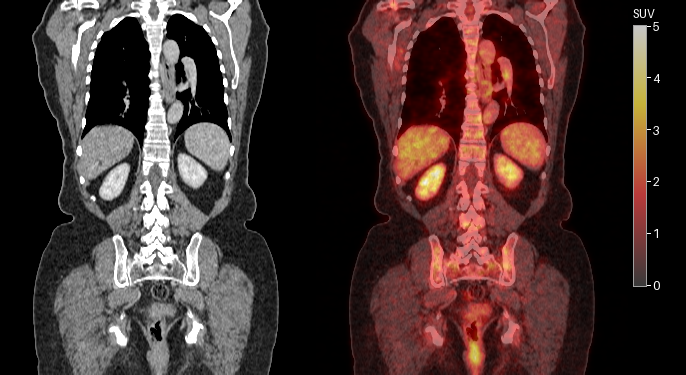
18F-FDG PET/CT, coronal reformat; CT on the left, PET fused with CT on the right.
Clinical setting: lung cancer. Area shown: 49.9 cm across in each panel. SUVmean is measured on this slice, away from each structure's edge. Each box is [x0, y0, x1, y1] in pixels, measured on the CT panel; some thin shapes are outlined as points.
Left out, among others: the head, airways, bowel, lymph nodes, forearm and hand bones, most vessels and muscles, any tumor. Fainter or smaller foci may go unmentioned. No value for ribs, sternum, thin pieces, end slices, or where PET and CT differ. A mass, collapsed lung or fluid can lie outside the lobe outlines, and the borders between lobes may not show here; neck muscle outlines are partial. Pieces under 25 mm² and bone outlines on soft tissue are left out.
The plane lies in the back part of the trunk.
[{"structure": "left kidney", "location": "[178, 154, 205, 188]", "uptake": "SUVmean 2.9, similar to the liver"}, {"structure": "right kidney", "location": "[98, 163, 128, 200]", "uptake": "SUVmean 3.5, above the liver"}, {"structure": "liver", "location": "[80, 126, 133, 179]", "uptake": "SUVmean 2.6"}, {"structure": "left lower lobe", "location": "[175, 66, 229, 138] and [176, 64, 182, 81]", "uptake": "SUVmean 0.7, well below the liver"}, {"structure": "right lower lobe", "location": "[82, 54, 149, 145]", "uptake": "SUVmean 0.7, well below the liver"}, {"structure": "left upper lobe", "location": "[166, 15, 218, 66]", "uptake": "SUVmean 0.5, well below the liver"}, {"structure": "right upper lobe", "location": "[90, 17, 148, 85]", "uptake": "SUVmean 0.5, well below the liver"}, {"structure": "spleen", "location": "[184, 124, 228, 171]", "uptake": "SUVmean 2.3, similar to the liver"}, {"structure": "aorta", "location": "[162, 39, 179, 63] and [166, 101, 182, 123]", "uptake": "SUVmean 1.9, below the liver"}, {"structure": "pulmonary artery", "location": "[183, 58, 195, 80]"}, {"structure": "left deep back muscles", "location": "[165, 208, 187, 233]", "uptake": "SUVmean 0.8"}, {"structure": "left gluteus maximus", "location": "[208, 264, 251, 374]", "uptake": "SUVmean 0.6"}, {"structure": "right gluteus maximus", "location": "[56, 264, 106, 374]", "uptake": "SUVmean 0.7"}, {"structure": "left gluteus medius", "location": "[199, 238, 221, 288]", "uptake": "SUVmean 0.7"}, {"structure": "right gluteus medius", "location": "[94, 236, 114, 288]", "uptake": "SUVmean 0.7"}, {"structure": "left ilium", "location": "[184, 232, 200, 284]", "uptake": "SUVmean 1.9"}, {"structure": "left ischium", "location": "[184, 321, 202, 344]", "uptake": "SUVmean 1.2"}, {"structure": "left hip bone", "location": "[187, 309, 192, 318]"}, {"structure": "right ilium", "location": "[112, 234, 127, 286]", "uptake": "SUVmean 2.1"}, {"structure": "right ischium", "location": "[109, 326, 125, 346]", "uptake": "SUVmean 1.3"}, {"structure": "right hip bone", "location": "[120, 315, 122, 318]"}, {"structure": "sacrum", "location": "[128, 253, 185, 284]", "uptake": "SUVmean 1.8"}, {"structure": "right clavicle", "location": "[78, 0, 97, 10]", "uptake": "SUVmean 1.4"}, {"structure": "left scapula", "location": "outline 228,0 240,0 227,19 230,42 238,67 235,87 231,85 234,78 234,62 230,50 228,30 222,21 209,14 221,15 227,11 230,6", "uptake": "SUVmean 1.1"}, {"structure": "right scapula", "location": "outline 81,19 83,21 93,19 94,21 90,27 81,32 78,55 74,66 72,49 78,38 and [61, 0, 78, 10]", "uptake": "SUVmean 1.2"}, {"structure": "vertebrae (parts of 18 levels)", "location": "[144, 0, 150, 3] and [158, 0, 174, 8] and [131, 2, 148, 10] and [140, 9, 166, 23] and [146, 26, 162, 38] and [147, 37, 161, 50] and [150, 51, 159, 61] and [153, 62, 157, 66] and [152, 84, 157, 85] and [152, 88, 157, 91] and [151, 94, 159, 98] and [148, 99, 163, 111] and [146, 112, 166, 125] and [144, 127, 169, 141] and [143, 144, 169, 160] and [142, 161, 152, 173] and [159, 163, 168, 175] and [140, 180, 152, 209] and [158, 182, 172, 209] and [140, 197, 146, 209] and [163, 197, 168, 209] and [145, 206, 165, 226] and [143, 216, 147, 226] and [165, 217, 168, 226] and [145, 223, 164, 243] and [140, 236, 144, 241] and [143, 240, 169, 254]", "uptake": "SUVmean 2.0"}, {"structure": "right ribs", "location": "[129, 11, 139, 16] and [110, 19, 120, 27] and [142, 24, 144, 29] and [96, 32, 102, 38] and [91, 41, 95, 48] and [88, 52, 93, 59] and [86, 66, 91, 72] and [85, 77, 89, 83] and [85, 94, 88, 104] and [82, 118, 84, 128] and [77, 146, 81, 155] and [80, 176, 83, 183] and [90, 195, 94, 200]"}, {"structure": "left ribs", "location": "[169, 11, 195, 21] and [163, 21, 165, 27] and [203, 24, 208, 31] and [211, 37, 216, 44] and [217, 51, 221, 59] and [220, 66, 224, 72] and [223, 79, 226, 87] and [223, 94, 226, 104] and [227, 118, 230, 128] and [230, 146, 233, 155] and [225, 172, 228, 177]"}]
Increased uptake in or close to the right kidney lies at [106, 178, 111, 185] and [115, 169, 124, 179]; brightest of these: peak SUV 4.9 in this picture.